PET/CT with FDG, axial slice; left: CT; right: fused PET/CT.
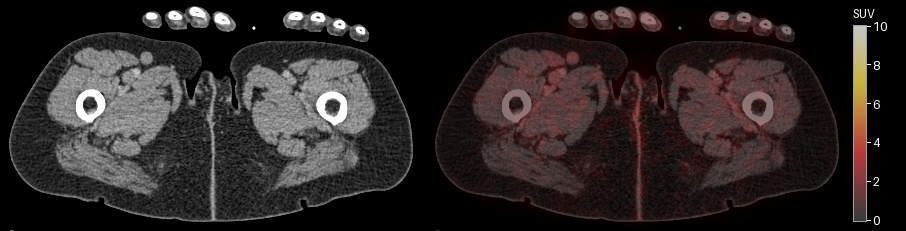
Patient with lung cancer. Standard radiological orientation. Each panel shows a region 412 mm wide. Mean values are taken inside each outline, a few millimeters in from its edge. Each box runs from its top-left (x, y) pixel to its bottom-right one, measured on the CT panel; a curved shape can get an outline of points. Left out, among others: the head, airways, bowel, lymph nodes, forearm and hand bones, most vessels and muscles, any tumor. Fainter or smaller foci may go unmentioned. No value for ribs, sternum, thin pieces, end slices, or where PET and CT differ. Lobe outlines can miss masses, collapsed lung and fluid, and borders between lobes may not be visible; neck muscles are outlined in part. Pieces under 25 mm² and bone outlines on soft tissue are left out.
Upper thighs.
The left gluteus maximus is at (287, 137) to (352, 182), SUVmean 0.5. The right gluteus maximus is at (61, 140) to (148, 190), SUVmean 0.5. The left femur is at (316, 91) to (347, 124), SUVmean 0.6. Right femur, (76, 89) to (104, 121), SUVmean 0.6.